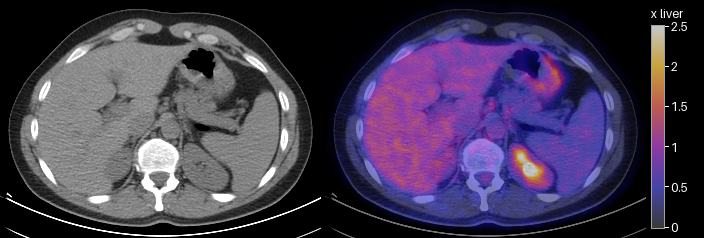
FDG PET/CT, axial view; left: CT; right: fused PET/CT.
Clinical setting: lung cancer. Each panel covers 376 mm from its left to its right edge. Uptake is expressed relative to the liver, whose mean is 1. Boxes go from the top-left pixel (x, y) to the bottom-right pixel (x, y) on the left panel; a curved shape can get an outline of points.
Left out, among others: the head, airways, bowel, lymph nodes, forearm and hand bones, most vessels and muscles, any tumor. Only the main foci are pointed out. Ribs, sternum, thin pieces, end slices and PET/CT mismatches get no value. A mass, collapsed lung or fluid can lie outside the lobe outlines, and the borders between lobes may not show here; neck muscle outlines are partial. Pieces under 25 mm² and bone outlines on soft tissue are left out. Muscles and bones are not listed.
Abdominal level.
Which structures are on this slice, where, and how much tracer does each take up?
Left adrenal gland at (186, 129) to (190, 133). Right adrenal gland: (128, 136) to (138, 144). Left kidney, (186, 144) to (227, 188), mean uptake 1.9 times the liver's. Right kidney: (107, 150) to (129, 179). Liver, (39, 42) to (194, 193), here 1.0 times the whole liver's mean. The pancreas is at (176, 89) to (214, 117), mean uptake 0.6 times the liver's. Spleen, (201, 92) to (278, 190), mean uptake 0.6 times the liver's. Stomach (178, 47) to (234, 105): mean uptake 0.7 times the liver's. The aorta is at (160, 120) to (180, 138), mean uptake 0.8 times the liver's. Inferior vena cava, (128, 115) to (153, 135), mean uptake 0.8 times the liver's. Portal and splenic vein at (204, 116) to (236, 129) and (107, 100) to (126, 116).
On PET there is increased uptake at (192, 152) to (214, 177), in or next to the left kidney (peak above 2.5 times the liver's mean, the top of the scale).